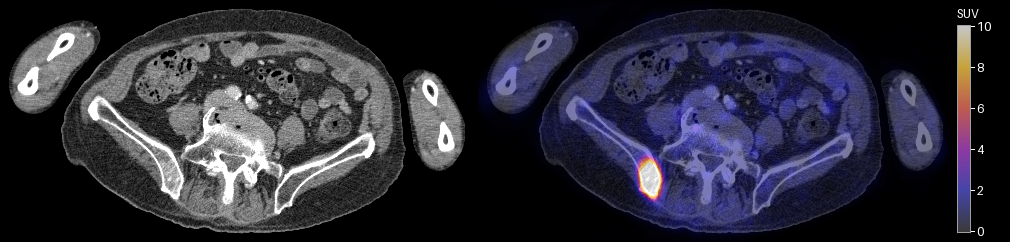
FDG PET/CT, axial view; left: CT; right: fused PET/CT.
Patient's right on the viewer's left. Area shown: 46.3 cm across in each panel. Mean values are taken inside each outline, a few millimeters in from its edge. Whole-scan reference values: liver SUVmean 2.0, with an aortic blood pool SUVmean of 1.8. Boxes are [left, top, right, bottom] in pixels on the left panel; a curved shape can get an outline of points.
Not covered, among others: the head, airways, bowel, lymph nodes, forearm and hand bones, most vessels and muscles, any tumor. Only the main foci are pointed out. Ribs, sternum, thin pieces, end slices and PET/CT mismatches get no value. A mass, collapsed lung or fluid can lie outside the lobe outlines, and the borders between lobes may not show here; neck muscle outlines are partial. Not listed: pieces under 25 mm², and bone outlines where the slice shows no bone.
Pelvis.
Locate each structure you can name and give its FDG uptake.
The left common iliac artery is at [245, 95, 258, 108]. Right common iliac artery: [225, 86, 241, 99]. Left common iliac vein at [225, 100, 242, 109]. The right common iliac vein is at [203, 90, 225, 109], SUVmean 1.4, below the liver. Left deep back muscles, [234, 187, 271, 222], SUVmean 1.2. Right deep back muscles [183, 170, 219, 214]: SUVmean 1.1. Left gluteus medius outline 351,160 358,160 358,165 341,179 303,191 309,181: SUVmean 1.0. Right gluteus medius, outline 105,126 113,127 142,147 153,160 157,176 152,177 141,163 112,139, SUVmean 1.0. The left psoas is at [279, 118, 302, 148], SUVmean 1.0. Right psoas, [171, 104, 199, 134], SUVmean 1.3. Left ilium outline 363,133 371,133 373,138 373,149 367,157 352,157 315,174 296,190 290,205 275,213 275,190 289,170 324,160: SUVmean 1.3. Right ilium outline 95,97 104,98 132,129 173,153 182,175 176,199 163,191 162,173 147,149 110,123 95,120 89,114 89,106: SUVmean 1.4 outside the focus. Vertebrae (parts of two levels), outline 211,110 207,120 209,126 229,126 253,145 259,143 262,147 260,157 281,166 278,175 261,169 254,183 249,172 239,171 234,176 228,203 223,201 226,180 222,167 207,168 182,155 188,146 203,138 203,119 and [244, 172, 249, 179], SUVmean 1.4.
A focus of increased uptake lies at the edge of the right ilium, at [159, 156, 185, 200]; peak above SUV 10, the top of the scale.